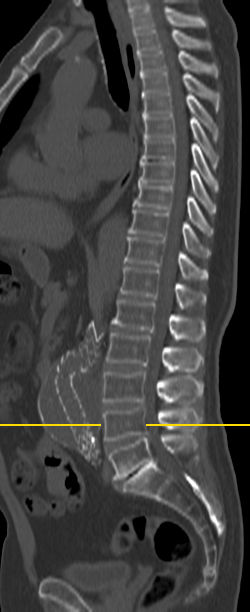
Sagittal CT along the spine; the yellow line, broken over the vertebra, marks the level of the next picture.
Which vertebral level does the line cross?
The slice is at L4.
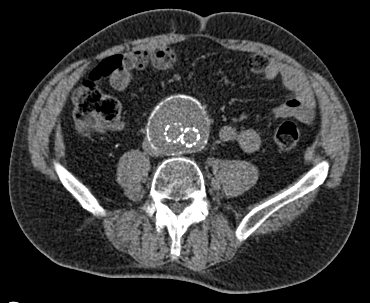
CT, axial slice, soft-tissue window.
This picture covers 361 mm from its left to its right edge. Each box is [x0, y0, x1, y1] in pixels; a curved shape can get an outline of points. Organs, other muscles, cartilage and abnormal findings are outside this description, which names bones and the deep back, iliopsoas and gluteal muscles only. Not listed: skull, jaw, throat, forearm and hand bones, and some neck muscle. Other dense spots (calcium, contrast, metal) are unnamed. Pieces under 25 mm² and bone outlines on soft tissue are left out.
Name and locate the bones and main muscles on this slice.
| Structure | Location |
|---|---|
| L4 vertebra | [151, 159, 204, 254] |
| part of L5 | [195, 203, 207, 216] |
| left ilium | outline 321,162 328,162 328,173 322,184 278,208 245,239 238,239 235,232 252,209 293,188 |
| right ilium | outline 54,162 90,192 104,214 94,214 82,207 60,181 |
| left deep back muscles | [185, 221, 233, 268] |
| right deep back muscles | [107, 215, 167, 263] |
| left gluteus medius | outline 310,195 315,198 312,206 295,222 270,234 257,232 280,210 |
| left psoas | [211, 161, 255, 195] |
| right psoas | [119, 150, 149, 195] |